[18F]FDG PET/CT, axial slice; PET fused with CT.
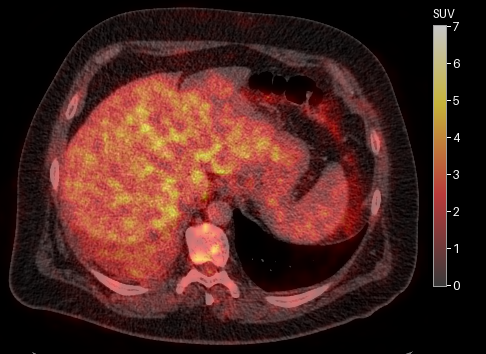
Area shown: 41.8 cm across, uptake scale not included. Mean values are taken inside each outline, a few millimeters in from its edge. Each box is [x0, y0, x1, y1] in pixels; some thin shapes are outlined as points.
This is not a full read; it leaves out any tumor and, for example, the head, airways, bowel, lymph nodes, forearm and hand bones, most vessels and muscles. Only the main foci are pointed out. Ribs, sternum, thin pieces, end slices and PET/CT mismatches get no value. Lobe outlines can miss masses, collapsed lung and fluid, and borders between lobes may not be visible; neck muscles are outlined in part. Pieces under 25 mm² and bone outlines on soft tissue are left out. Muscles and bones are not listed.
Lower chest and upper abdomen.
[{"structure": "liver", "location": "[61, 66, 271, 245]", "uptake": "SUVmean 3.0"}, {"structure": "left lower lobe", "location": "[234, 210, 363, 290]", "uptake": "SUVmean 0.2, well below the liver"}, {"structure": "spleen", "location": "[261, 163, 348, 245]", "uptake": "SUVmean 2.0, below the liver"}, {"structure": "stomach", "location": "[241, 118, 310, 211]", "uptake": "SUVmean 2.2; within 1 cm of its outline or inside it: peak SUV 4.6 in this picture"}, {"structure": "aorta", "location": "[206, 200, 231, 223]", "uptake": "SUVmean 1.7, below the liver"}, {"structure": "inferior vena cava", "location": "[181, 181, 200, 200]", "uptake": "SUVmean 2.7, similar to the liver"}]